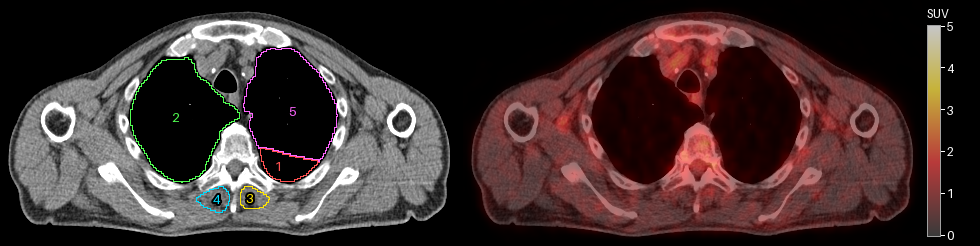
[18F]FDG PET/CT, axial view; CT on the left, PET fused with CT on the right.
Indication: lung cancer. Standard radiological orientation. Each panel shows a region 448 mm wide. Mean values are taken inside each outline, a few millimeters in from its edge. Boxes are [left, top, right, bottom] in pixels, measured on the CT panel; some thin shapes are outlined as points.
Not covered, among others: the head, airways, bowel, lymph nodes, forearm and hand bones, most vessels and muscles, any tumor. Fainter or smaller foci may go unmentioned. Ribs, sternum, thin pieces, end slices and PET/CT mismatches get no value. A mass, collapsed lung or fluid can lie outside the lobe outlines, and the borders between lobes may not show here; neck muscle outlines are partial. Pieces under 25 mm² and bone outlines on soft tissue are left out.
Chest.
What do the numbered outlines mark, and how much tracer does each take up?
1: left lower lobe, SUVmean about 0.4
2: right upper lobe, SUVmean about 0.4
3: left deep back muscles, SUVmean about 0.9
4: right deep back muscles, SUVmean about 0.8
5: left upper lobe, SUVmean about 0.4
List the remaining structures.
Left humerus: [387, 102, 415, 137]; SUVmean about 0.6
Right humerus: [41, 101, 75, 141]; SUVmean about 0.5
Left scapula: outline 347,166 357,170 356,178 351,183 339,185 330,191 310,218 298,220 298,215 310,213 318,205; SUVmean about 0.9
Right scapula: outline 106,161 115,165 127,184 149,206 170,211 172,215 165,217 148,212 123,184 107,181 99,171 99,164; SUVmean about 1.0
Sternum: [195, 21, 260, 43]
Vertebrae (parts of three levels): [224, 123, 245, 131] and [218, 131, 252, 162] and [200, 166, 232, 191] and outline 246,168 252,176 262,180 269,190 263,191 249,182 243,182 240,185 235,182 238,181 241,172 and [230, 183, 239, 190] and [230, 199, 235, 210]; SUVmean about 1.8
Right ribs: [167, 43, 185, 56] and [126, 79, 138, 101] and [119, 116, 128, 131] and [127, 139, 140, 158] and [200, 156, 218, 180] and [147, 171, 183, 188]
Left ribs: [276, 35, 289, 47] and [320, 66, 334, 82] and [337, 99, 346, 116] and [332, 126, 343, 148] and [250, 157, 273, 185] and outline 324,165 328,165 328,168 322,178 309,187 298,187 297,185 284,187 280,185 280,183 295,185 296,182 305,179